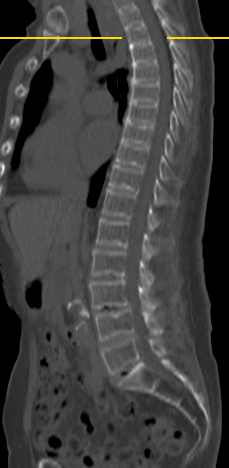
The yellow line on this side view shows where the following axial slice lies.
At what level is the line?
The slice is at T4.
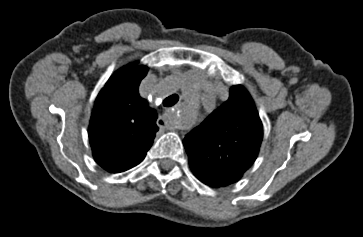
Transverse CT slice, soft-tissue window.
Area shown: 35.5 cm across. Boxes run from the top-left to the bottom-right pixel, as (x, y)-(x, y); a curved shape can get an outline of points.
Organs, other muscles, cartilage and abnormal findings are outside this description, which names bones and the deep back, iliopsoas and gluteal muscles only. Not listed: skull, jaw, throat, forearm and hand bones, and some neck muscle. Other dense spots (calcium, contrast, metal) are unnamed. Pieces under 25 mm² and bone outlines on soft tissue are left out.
The T4 vertebra is at (151, 132)-(182, 160) and (154, 172)-(181, 187). Part of T5 at (131, 163)-(159, 182) and (169, 166)-(181, 176) and (182, 181)-(193, 190). Left 1st rib at (231, 72)-(242, 84). Left 2nd rib: (260, 111)-(268, 136). The left 3rd rib is at (252, 158)-(261, 171). Left 4th rib: (232, 180)-(247, 191). Left 5th rib at (181, 159)-(213, 194). The right 2nd rib is at (89, 66)-(113, 102). Right 3rd rib at (83, 129)-(87, 146). Right 4th rib: (85, 155)-(94, 171). The right 5th rib is at outline (149, 153) (151, 159) (146, 166) (124, 182) (106, 180) (112, 175) (121, 174) (136, 167). Sternum at (160, 47)-(214, 68). Left clavicle at (207, 64)-(216, 73). The left scapula is at outline (305, 131) (309, 132) (309, 138) (305, 141) (297, 140) (293, 144) (285, 167) (273, 176) (268, 187) (273, 188) (266, 191) (269, 195) (264, 199) (239, 199) (234, 203) (234, 198) (249, 196) (267, 182) (274, 172) (272, 171) (286, 160) (292, 136). Right scapula: outline (51, 105) (64, 112) (64, 127) (60, 138) (64, 154) (78, 165) (83, 176) (96, 187) (78, 181) (75, 177) (78, 176) (76, 167) (63, 158) (57, 142) (62, 128) (62, 119) (57, 113) (49, 110). Left deep back muscles: (168, 181)-(193, 199). The right deep back muscles are at (132, 177)-(159, 193).